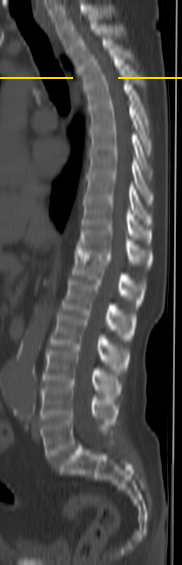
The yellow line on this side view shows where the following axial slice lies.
The line crosses the T4 vertebral body.
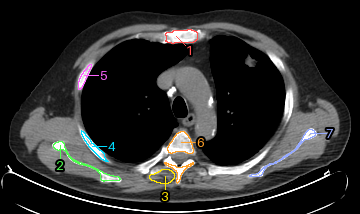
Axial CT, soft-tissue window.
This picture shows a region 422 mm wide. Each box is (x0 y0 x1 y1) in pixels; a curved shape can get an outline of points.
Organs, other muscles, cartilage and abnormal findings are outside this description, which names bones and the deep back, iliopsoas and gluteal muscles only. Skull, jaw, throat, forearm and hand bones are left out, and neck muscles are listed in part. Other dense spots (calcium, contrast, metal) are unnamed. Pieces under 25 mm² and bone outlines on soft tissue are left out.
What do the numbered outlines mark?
1: sternum
2: right scapula
3: right paraspinal muscles
4: right rib 4
5: right rib 3
6: T4
7: left scapula
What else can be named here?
Part of T5: (151 168 160 173) and (164 157 174 164) and (182 160 192 165)
Left rib 3: (269 55 283 71)
Left rib 4: (284 92 292 122)
Left rib 5: outline 264,152 264,155 257,162 239,173 215,174 208,171 210,166 242,166
Right rib 5: outline 165,147 166,154 164,157 157,161 150,169 141,171 136,169 137,166 153,159
Left paraspinal muscles: (184 168 208 184)